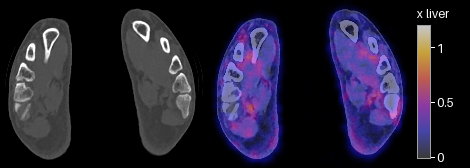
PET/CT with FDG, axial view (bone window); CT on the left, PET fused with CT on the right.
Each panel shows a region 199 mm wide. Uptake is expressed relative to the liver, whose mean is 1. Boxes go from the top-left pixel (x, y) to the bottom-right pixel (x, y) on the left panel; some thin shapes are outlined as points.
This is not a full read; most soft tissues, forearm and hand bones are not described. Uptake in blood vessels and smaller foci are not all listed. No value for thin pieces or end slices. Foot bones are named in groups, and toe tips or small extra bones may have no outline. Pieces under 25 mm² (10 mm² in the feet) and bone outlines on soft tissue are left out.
Ankle or foot level.
[{"structure": "left metatarsal bones", "location": "outline (159, 36) (168, 39) (188, 79) (191, 103) (186, 116) (176, 104) (175, 79) (169, 72) (170, 58) (159, 43) and (132, 18) to (151, 41)", "uptake": "mean uptake 0.1 times the liver's"}, {"structure": "right metatarsal bones", "location": "(14, 42) to (36, 121) and (41, 25) to (59, 64)", "uptake": "mean uptake 0.1 times the liver's"}]